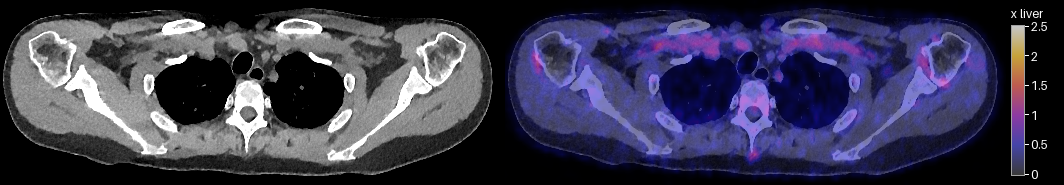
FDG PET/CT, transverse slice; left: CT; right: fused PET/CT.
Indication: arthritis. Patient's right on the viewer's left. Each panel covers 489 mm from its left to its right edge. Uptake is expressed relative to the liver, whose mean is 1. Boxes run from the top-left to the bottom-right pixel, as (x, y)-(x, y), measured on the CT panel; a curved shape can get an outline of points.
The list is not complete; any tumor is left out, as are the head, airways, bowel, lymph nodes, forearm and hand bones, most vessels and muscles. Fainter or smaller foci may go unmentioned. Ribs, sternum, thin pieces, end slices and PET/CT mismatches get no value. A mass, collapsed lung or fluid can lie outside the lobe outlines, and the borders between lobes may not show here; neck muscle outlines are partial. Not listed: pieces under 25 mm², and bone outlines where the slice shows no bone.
The slice passes through the chest.
[{"structure": "left upper lobe", "location": "(264, 52)-(344, 128)", "uptake": "mean uptake 0.3 times the liver's"}, {"structure": "right upper lobe", "location": "(153, 57)-(235, 123)", "uptake": "mean uptake 0.3 times the liver's"}, {"structure": "left deep back muscles", "location": "(252, 130)-(282, 152)", "uptake": "mean uptake 0.4 times the liver's"}, {"structure": "right deep back muscles", "location": "(209, 127)-(242, 152)", "uptake": "mean uptake 0.3 times the liver's"}, {"structure": "left clavicle", "location": "(272, 18)-(321, 36)", "uptake": "mean uptake 0.3 times the liver's"}, {"structure": "right clavicle", "location": "(163, 20)-(211, 32)", "uptake": "mean uptake 0.2 times the liver's"}, {"structure": "left humerus", "location": "(419, 32)-(464, 85)", "uptake": "mean uptake 0.2 times the liver's"}, {"structure": "right humerus", "location": "(29, 30)-(74, 85)", "uptake": "mean uptake 0.2 times the liver's"}, {"structure": "left scapula", "location": "outline (413, 67) (423, 72) (432, 88) (414, 95) (409, 105) (371, 135) (352, 153) (352, 157) (334, 160) (328, 157) (332, 152) (349, 149) (393, 111)", "uptake": "mean uptake 0.5 times the liver's"}, {"structure": "right scapula", "location": "outline (78, 66) (83, 66) (91, 76) (100, 99) (116, 118) (139, 133) (150, 146) (155, 149) (162, 146) (165, 152) (144, 151) (120, 126) (90, 108) (79, 89) (70, 91) (64, 88) (64, 83)", "uptake": "mean uptake 0.5 times the liver's"}, {"structure": "vertebrae (parts of two levels)", "location": "(238, 81)-(258, 88) and (229, 90)-(266, 157)", "uptake": "mean uptake 0.8 times the liver's"}, {"structure": "right ribs", "location": "(166, 54)-(187, 64) and (144, 74)-(153, 93) and (225, 97)-(232, 107) and (151, 111)-(176, 130)"}, {"structure": "left ribs", "location": "(309, 53)-(331, 64) and (345, 74)-(354, 90) and (265, 99)-(270, 106) and (329, 110)-(351, 132)"}]